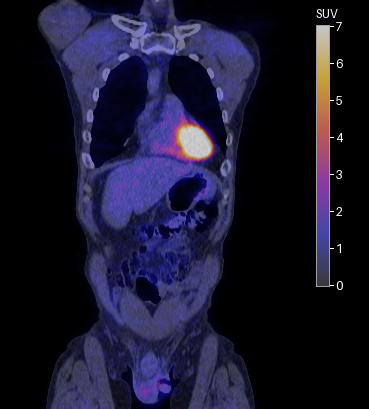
PET/CT with FDG, coronal slice; fused image.
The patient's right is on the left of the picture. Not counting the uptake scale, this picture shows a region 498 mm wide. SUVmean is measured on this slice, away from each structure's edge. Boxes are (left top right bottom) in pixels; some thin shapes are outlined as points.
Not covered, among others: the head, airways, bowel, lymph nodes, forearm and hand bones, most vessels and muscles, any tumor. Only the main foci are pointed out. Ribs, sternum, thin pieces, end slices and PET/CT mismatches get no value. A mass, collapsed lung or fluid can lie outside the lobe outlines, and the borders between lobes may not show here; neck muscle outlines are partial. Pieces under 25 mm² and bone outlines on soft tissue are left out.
The plane lies in the front part of the trunk.
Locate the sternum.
At (139 32 175 53).
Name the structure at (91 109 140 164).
Right middle lobe, SUVmean 0.3, well below the liver.
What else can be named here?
Right ribs: (131 38 138 48) and (119 54 129 61) and (103 69 109 80) and (94 88 99 100) and (87 111 93 121) and (84 131 91 142) and (82 154 93 168)
Myocardium: (183 126 210 158); peak above SUV 7, the top of the scale
Right ventricle: (147 101 196 160); SUVmean 2.2, above the liver
Aorta: (147 71 158 93)
Left ribs: (175 39 183 52) and (188 54 196 61) and (207 69 212 78) and (216 88 221 100) and (222 111 226 123) and (225 135 230 143) and (220 159 228 173)
Left upper lobe: (168 58 224 149); SUVmean 0.4, well below the liver
Left ventricle: (194 139 206 153)
Pulmonary artery: (166 96 179 104)
Right upper lobe: (97 58 146 110); SUVmean 0.4, well below the liver
Right clavicle: (112 17 145 35); SUVmean 0.7
Stomach: (166 171 215 211); SUVmean 0.8, below the liver
Liver: (101 156 197 228); SUVmean 1.4
Right atrium: (138 111 146 125)
Left clavicle: (174 24 199 38); SUVmean 0.5